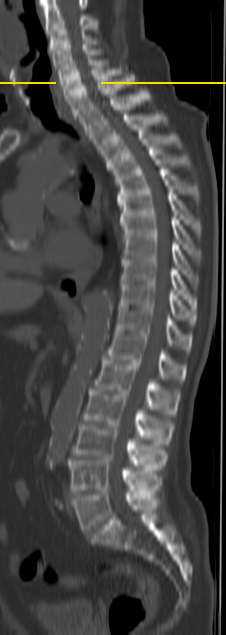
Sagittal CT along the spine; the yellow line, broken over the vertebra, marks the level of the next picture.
The slice is at C6.
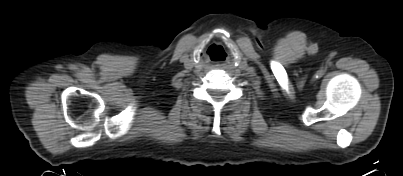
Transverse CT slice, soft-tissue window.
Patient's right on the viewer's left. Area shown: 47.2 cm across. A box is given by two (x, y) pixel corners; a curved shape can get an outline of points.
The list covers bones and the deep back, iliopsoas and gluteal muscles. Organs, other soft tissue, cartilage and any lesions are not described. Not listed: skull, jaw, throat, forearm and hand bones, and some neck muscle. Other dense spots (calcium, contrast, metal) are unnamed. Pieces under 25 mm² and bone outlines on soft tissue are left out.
Structures:
- Part of C5: (210, 70)-(224, 74)
- C6: (193, 74)-(246, 112)
- Part of C7: (212, 112)-(219, 134)
- Left clavicle: (272, 62)-(288, 90)
- Right clavicle: (104, 109)-(131, 136)
- Left humerus: (326, 74)-(361, 114)
- Right humerus: (62, 87)-(103, 130)
- Left scapula: (303, 101)-(341, 124) and (337, 129)-(352, 146)
- Right scapula: (72, 123)-(101, 146)
- Left paraspinal muscles (part): (223, 106)-(246, 135)
- Right paraspinal muscles (part): (182, 103)-(208, 130)